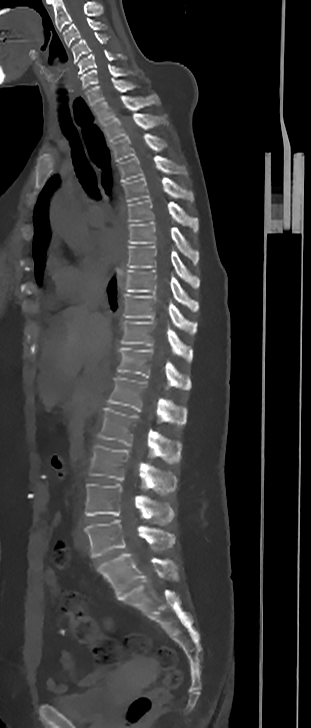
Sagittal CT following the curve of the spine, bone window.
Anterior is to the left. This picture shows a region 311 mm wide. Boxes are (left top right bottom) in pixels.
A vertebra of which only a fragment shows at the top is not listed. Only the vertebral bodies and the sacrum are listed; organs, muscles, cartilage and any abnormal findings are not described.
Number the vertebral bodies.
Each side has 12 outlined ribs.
Numbering runs down from C1 and counts 12 vertebrae as thoracic, with or without ribs. That leaves six lumbar vertebrae above the sacrum. Other ways of numbering can give other names.
Vertebral bodies, top to bottom:
C2: (52 0 70 27) (only partly shown)
C3: (64 24 78 39)
C4: (72 39 89 53)
C5: (79 54 95 67)
C6: (82 69 98 81)
C7: (87 86 103 101)
T1: (96 102 112 118)
T2: (104 118 123 135)
T3: (112 137 132 157)
T4: (118 157 142 177)
T5: (124 178 148 197)
T6: (129 200 153 219)
T7: (130 222 154 241)
T8: (129 244 155 265)
T9: (127 268 155 289)
T10: (124 294 154 315)
T11: (123 320 152 343)
T12: (121 346 152 373)
L1: (110 376 145 407)
L2: (102 410 137 442)
L3: (90 444 128 477)
L4: (85 483 120 513)
L5: (87 520 123 555)
L6: (99 552 144 591)
Sacrum and coccyx: (117 582 201 711)